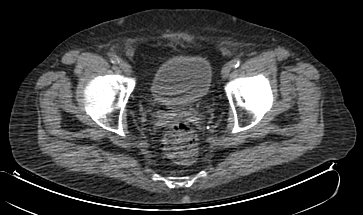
Transverse CT slice, soft-tissue window.
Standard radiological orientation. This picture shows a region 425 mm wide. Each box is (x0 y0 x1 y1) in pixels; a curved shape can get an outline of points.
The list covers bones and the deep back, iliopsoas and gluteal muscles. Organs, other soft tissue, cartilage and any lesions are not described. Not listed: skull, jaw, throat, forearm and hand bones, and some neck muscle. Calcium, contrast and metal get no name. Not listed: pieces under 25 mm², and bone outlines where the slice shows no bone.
Pelvic level.
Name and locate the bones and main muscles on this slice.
| Structure | Location |
|---|---|
| left ilium and acetabulum | (225 75 272 132) |
| right ilium and acetabulum | (86 75 134 135) |
| coccyx or lowest sacrum | outline 202,171 205,175 197,177 187,186 176,184 171,187 163,183 163,180 153,179 154,175 162,178 194,177 |
| right femur | (83 82 114 109) |
| left gluteus maximus | outline 316,132 319,135 317,143 298,157 261,167 223,184 214,184 209,180 224,161 245,150 |
| right gluteus maximus | (43 140 154 189) |
| left gluteus medius | (272 78 318 137) |
| right gluteus medius | (39 90 72 138) |
| left gluteus minimus | outline 284,73 292,78 291,102 270,124 258,129 279,96 |
| right gluteus minimus | outline 66,89 75,104 89,116 93,125 83,124 65,110 |
| left iliopsoas | (235 52 282 76) |
| right iliopsoas | (76 53 114 74) |